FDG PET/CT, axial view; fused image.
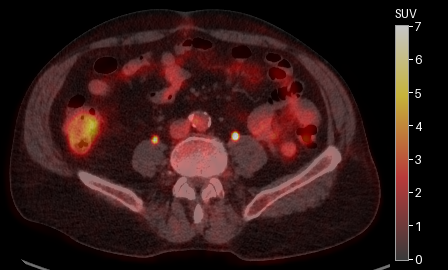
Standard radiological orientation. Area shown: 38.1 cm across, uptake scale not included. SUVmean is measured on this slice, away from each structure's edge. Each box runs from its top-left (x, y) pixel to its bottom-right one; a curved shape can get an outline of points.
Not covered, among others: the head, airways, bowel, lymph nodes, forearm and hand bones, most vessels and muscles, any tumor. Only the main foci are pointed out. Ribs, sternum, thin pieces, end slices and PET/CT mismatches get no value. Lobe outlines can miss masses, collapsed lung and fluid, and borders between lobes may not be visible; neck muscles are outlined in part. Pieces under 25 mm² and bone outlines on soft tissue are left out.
Level of the iliac crests.
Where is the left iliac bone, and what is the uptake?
Outline (329, 146) (334, 146) (340, 155) (333, 169) (278, 198) (257, 216) (244, 219) (244, 211) (255, 196) (302, 173); mean SUV 1.1.
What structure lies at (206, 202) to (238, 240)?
Left paraspinal muscles, mean SUV 0.8.
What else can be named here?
Right iliac bone: outline (79, 171) (131, 191) (142, 202) (142, 209) (134, 211) (117, 199) (89, 187) (78, 176); mean SUV 1.0
Vertebrae (parts of two levels): (170, 137) to (226, 176) and (173, 178) to (185, 194) and (211, 179) to (223, 197) and (179, 184) to (194, 199) and (202, 185) to (215, 201) and (194, 206) to (201, 222); mean SUV 1.7
Left gluteus medius: (264, 175) to (335, 218); mean SUV 0.5
Right gluteus medius: (91, 193) to (121, 209)
Left common iliac artery: (203, 119) to (209, 126)
Left psoas muscle: (229, 135) to (264, 173); mean SUV 0.6 away from the focus
Aorta: (193, 111) to (209, 127)
Right psoas muscle: (132, 140) to (165, 175); mean SUV 0.5 away from the focus
Right paraspinal muscles: (147, 197) to (192, 239); mean SUV 0.6
IVC: (170, 119) to (189, 136); mean SUV 1.9
Focal uptake at the edge of the left psoas muscle, at (232, 132) to (238, 139): peak above the display maximum of SUV 7. A focus of increased uptake lies at the edge of the right psoas muscle, at (152, 137) to (157, 142); SUV up to 6.8 here.
Further areas of uptake in the abdomen or pelvis: (86, 119) to (96, 135); SUV up to 5.4 here.